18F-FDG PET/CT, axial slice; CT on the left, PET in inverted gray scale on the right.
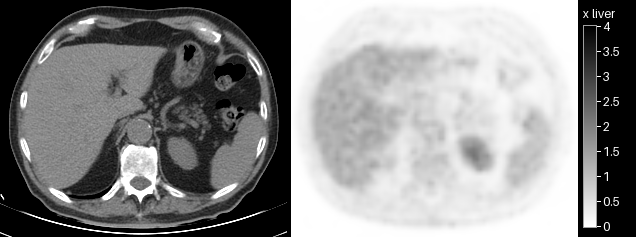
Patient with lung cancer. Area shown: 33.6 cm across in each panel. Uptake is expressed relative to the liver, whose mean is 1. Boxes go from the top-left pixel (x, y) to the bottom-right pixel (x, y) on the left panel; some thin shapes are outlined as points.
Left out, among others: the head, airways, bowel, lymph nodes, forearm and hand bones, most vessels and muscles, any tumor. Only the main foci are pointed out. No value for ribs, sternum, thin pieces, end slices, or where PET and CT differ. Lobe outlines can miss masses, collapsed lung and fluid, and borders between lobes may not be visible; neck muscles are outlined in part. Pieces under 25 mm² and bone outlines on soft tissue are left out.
Abdominal level.
Left adrenal gland: (161, 117) to (174, 131). The left kidney is at (167, 137) to (197, 169), mean uptake 1.8 times the liver's. Liver, (24, 43) to (164, 187), here 1.1 times the whole liver's mean. The right lower lobe is at (93, 192) to (105, 197). Pancreas: (192, 107) to (206, 124). The spleen is at (211, 112) to (260, 188), mean uptake 0.9 times the liver's. The stomach is at (162, 41) to (204, 86), mean uptake 0.3 times the liver's. Aorta (127, 120) to (151, 142): mean uptake 0.8 times the liver's. The inferior vena cava is at (119, 110) to (132, 116). Portal and splenic vein at (183, 117) to (197, 127) and (111, 88) to (120, 97). Left deep back muscles, (144, 197) to (196, 215), mean uptake 0.3 times the liver's. Right deep back muscles, (91, 198) to (135, 215), mean uptake 0.4 times the liver's. Vertebra, (121, 146) to (158, 201), mean uptake 0.8 times the liver's. Right ribs: (38, 45) to (51, 63) and (20, 92) to (26, 108) and (21, 139) to (29, 160) and (102, 178) to (121, 199) and (50, 189) to (71, 202). Left ribs at (248, 55) to (261, 75) and (261, 102) to (266, 119) and (256, 138) to (264, 156) and (212, 184) to (235, 198) and (164, 185) to (183, 196).
Increased uptake in or close to the left kidney lies at (179, 149) to (186, 159); peak uptake 2.2 times the liver's mean.